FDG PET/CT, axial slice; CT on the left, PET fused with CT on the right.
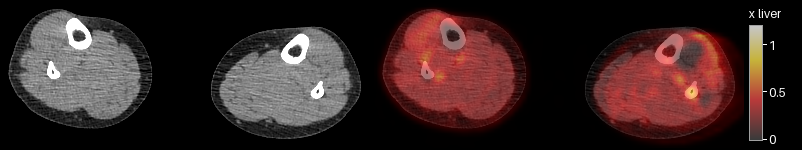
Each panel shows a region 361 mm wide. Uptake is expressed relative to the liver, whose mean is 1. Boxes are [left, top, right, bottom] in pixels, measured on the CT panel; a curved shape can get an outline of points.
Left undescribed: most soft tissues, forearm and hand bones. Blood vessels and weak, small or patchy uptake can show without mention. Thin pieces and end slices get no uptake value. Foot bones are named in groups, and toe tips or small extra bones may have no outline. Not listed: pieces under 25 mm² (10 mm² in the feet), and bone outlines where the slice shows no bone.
Lower legs.
Left fibula: [311, 81, 323, 98]. Right fibula at [47, 62, 59, 79]. Left tibia [281, 33, 309, 64]: about 0.3 x liver. The right tibia is at [66, 17, 91, 50], about 0.1 x liver.